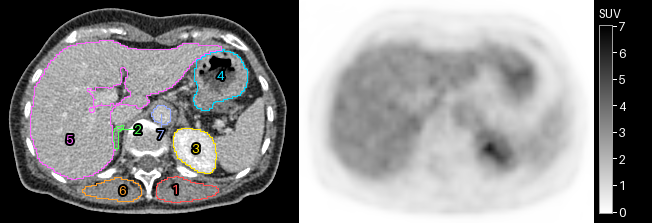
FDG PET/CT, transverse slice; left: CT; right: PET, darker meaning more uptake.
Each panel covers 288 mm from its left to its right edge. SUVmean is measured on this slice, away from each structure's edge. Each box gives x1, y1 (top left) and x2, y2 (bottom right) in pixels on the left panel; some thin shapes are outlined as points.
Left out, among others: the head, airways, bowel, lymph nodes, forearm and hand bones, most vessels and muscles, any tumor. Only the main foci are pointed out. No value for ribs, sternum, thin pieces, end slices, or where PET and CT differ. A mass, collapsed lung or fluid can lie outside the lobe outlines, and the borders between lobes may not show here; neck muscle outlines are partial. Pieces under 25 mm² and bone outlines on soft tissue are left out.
Abdominal level.
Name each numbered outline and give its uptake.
1: left deep back muscles, SUVmean 0.9
2: right adrenal gland
3: left kidney, SUVmean 4.0, above the liver
4: stomach, SUVmean 3.1, similar to the liver
5: liver, SUVmean 2.9
6: right deep back muscles, SUVmean 0.9
7: aorta, SUVmean 2.9, similar to the liver
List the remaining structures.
Left adrenal gland: x1=177 y1=112 x2=187 y2=124
Spleen: x1=216 y1=99 x2=264 y2=172; SUVmean 2.2, below the liver
Inferior vena cava: x1=111 y1=105 x2=140 y2=125; SUVmean 2.9, similar to the liver
Portal and splenic vein: x1=88 y1=88 x2=116 y2=105 and x1=216 y1=120 x2=223 y2=127; SUVmean 2.3, below the liver
Vertebrae (parts of two levels): x1=128 y1=120 x2=160 y2=133 and x1=134 y1=171 x2=160 y2=198
Right ribs: x1=67 y1=31 x2=75 y2=41 and x1=33 y1=69 x2=41 y2=81 and x1=25 y1=102 x2=29 y2=115 and x1=27 y1=139 x2=33 y2=155 and x1=97 y1=169 x2=115 y2=178 and x1=51 y1=173 x2=64 y2=181
Left ribs: x1=227 y1=36 x2=246 y2=48 and x1=259 y1=76 x2=267 y2=87 and x1=268 y1=106 x2=272 y2=119 and x1=262 y1=139 x2=269 y2=151 and x1=177 y1=166 x2=196 y2=176 and x1=238 y1=168 x2=249 y2=176
On PET there is increased uptake at x1=184 y1=142 x2=206 y2=161, in or next to the left kidney (peak SUV 6.3 in this picture).